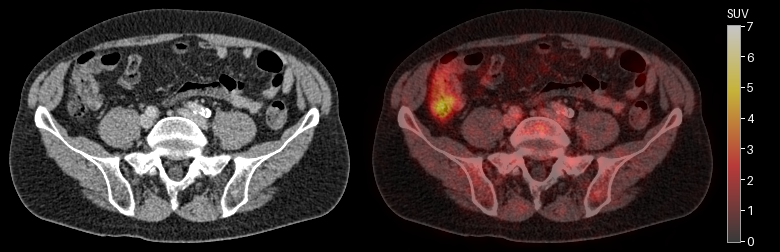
18F-FDG PET/CT, axial slice; left: CT; right: fused PET/CT.
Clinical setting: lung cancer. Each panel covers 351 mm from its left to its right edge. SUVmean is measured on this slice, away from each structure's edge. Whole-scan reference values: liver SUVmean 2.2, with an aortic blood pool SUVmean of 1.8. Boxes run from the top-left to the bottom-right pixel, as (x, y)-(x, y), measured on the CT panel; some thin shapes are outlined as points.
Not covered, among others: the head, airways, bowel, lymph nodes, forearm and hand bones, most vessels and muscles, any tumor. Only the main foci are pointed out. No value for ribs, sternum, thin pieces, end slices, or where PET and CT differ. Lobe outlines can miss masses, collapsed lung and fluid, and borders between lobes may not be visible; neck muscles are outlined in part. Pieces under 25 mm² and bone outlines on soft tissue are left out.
The slice passes through the pelvis.
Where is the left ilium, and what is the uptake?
Outline (314, 107) (319, 113) (317, 123) (279, 152) (261, 161) (246, 185) (245, 203) (231, 215) (223, 217) (221, 198) (227, 182) (235, 173) (235, 159) (254, 159) (276, 150); SUVmean about 1.4.
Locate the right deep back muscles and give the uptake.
At (138, 181)-(168, 218); SUVmean about 0.8.
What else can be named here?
Sacrum: outline (160, 145) (174, 150) (200, 148) (203, 156) (225, 154) (230, 158) (214, 175) (201, 170) (188, 186) (180, 187) (174, 197) (171, 190) (167, 192) (159, 170) (138, 173) (124, 158) (131, 153) (150, 153) (152, 148); SUVmean about 1.4
Left gluteus maximus: (249, 191)-(274, 207)
Right ilium: outline (40, 105) (45, 107) (54, 126) (70, 144) (97, 157) (117, 157) (120, 175) (128, 182) (133, 194) (133, 215) (120, 212) (111, 203) (104, 174) (93, 161) (70, 149) (54, 133) (37, 126) (35, 111); SUVmean about 1.4
Left deep back muscles: (181, 185)-(216, 220); SUVmean about 0.6
Right gluteus medius: outline (41, 131) (96, 168) (105, 185) (102, 192) (84, 186) (61, 169) (47, 153) (41, 141); SUVmean about 0.8
Vertebra: (147, 117)-(206, 144); SUVmean about 2.0
Right psoas: (100, 108)-(139, 144); SUVmean about 0.9
Left gluteus medius: outline (306, 130) (313, 131) (313, 138) (299, 161) (267, 189) (252, 189) (257, 171); SUVmean about 0.8
Left iliac vein: (180, 108)-(206, 127)
Left psoas: (212, 111)-(253, 147); SUVmean about 0.9
Right iliac vein: (140, 114)-(153, 127)
Right iliac artery: (146, 107)-(157, 116)
Right iliacus: outline (58, 127) (62, 127) (74, 136) (86, 137) (96, 142) (106, 153) (103, 155) (89, 152) (75, 146) (67, 140); SUVmean about 0.7
Right gluteus maximus: (83, 191)-(106, 207)
Left iliac artery: (189, 102)-(211, 116)
Left iliacus: outline (291, 127) (294, 127) (291, 132) (273, 149) (256, 155) (243, 155) (243, 151) (247, 148) (270, 141)
There is also increased uptake at (72, 97)-(88, 115) (peak SUV 5.3 in this picture), outside the named organs.